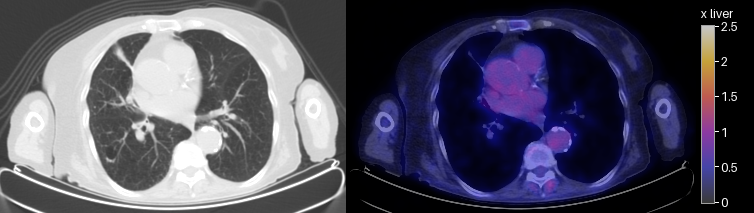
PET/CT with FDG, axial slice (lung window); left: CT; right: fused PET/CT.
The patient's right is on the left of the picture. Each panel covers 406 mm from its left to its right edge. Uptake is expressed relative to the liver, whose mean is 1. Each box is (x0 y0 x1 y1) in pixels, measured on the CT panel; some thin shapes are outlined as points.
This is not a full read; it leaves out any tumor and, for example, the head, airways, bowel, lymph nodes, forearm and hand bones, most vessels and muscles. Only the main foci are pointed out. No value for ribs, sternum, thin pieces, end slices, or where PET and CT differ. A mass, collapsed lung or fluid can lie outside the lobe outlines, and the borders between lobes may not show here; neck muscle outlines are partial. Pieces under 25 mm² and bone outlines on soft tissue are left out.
Thoracic level.
On this slice:
Lower lobe of the left lung: (198 57 273 181); about 0.1 x liver
Lower lobe of the right lung: (89 113 191 190); about 0.2 x liver
Middle lobe of the right lung: (86 74 137 121); about 0.2 x liver
Upper lobe of the left lung: (174 30 251 106); about 0.1 x liver
Upper lobe of the right lung: (91 32 150 84); about 0.2 x liver
Left atrium: (150 90 193 116); about 0.7 x liver
Aorta: (136 59 174 93) and (196 127 220 153); about 0.8 x liver
Right ventricular outflow tract where it becomes the main pulmonary artery: (163 45 192 72); about 0.7 x liver
Left paraspinal muscles: (195 181 225 194); about 0.5 x liver
Right paraspinal muscles: (159 183 188 197); about 0.5 x liver
Left humerus: (305 98 320 117); about 0.3 x liver
Right humerus: (25 112 43 131); about 0.5 x liver
Sternum: (153 20 173 30)
Vertebrae (parts of two levels): (175 144 203 168) and (196 171 202 174) and (177 174 204 186)
Right ribs: (90 54 102 70) and (81 86 87 100) and (83 111 87 127) and (90 139 96 160) and (110 181 139 196)
Left ribs: (227 34 244 45) and (259 62 269 76) and (269 91 276 106) and (273 123 277 143) and (203 161 210 175) and (240 169 265 186)